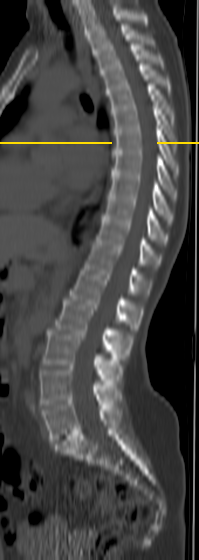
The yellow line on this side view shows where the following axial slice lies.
The line crosses the T7 vertebral body.
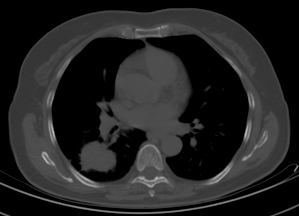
CT, axial slice, bone window.
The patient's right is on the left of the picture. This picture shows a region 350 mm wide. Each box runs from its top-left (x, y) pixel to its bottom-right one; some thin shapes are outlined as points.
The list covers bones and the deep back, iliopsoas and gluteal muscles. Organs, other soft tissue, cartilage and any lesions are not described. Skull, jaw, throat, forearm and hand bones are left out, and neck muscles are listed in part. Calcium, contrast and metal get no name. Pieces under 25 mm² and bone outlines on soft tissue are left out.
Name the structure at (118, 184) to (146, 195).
Right deep back muscles.
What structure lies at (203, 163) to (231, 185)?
Left 7th rib.
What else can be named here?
Right 4th rib: (57, 59) to (69, 78)
Right scapula: (41, 151) to (72, 182)
Right 6th rib: (48, 120) to (55, 146)
Left 6th rib: (243, 122) to (250, 143)
Part of T6: (149, 190) to (153, 195)
Left 5th rib: (248, 93) to (254, 109)
Left scapula: (242, 132) to (267, 161)
Left deep back muscles: (155, 185) to (182, 194)
Sternum: (134, 27) to (162, 37)
T7 vertebra: (137, 144) to (162, 170) and (128, 177) to (173, 187)
Right 5th rib: (47, 92) to (53, 107)
Right 7th rib: (71, 168) to (101, 187)
Left 4th rib: (227, 58) to (241, 76)